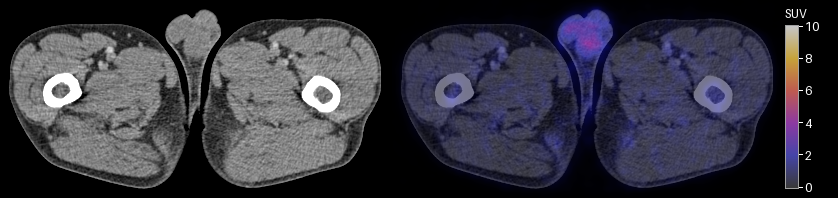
18F-FDG PET/CT, axial view; left: CT; right: fused PET/CT.
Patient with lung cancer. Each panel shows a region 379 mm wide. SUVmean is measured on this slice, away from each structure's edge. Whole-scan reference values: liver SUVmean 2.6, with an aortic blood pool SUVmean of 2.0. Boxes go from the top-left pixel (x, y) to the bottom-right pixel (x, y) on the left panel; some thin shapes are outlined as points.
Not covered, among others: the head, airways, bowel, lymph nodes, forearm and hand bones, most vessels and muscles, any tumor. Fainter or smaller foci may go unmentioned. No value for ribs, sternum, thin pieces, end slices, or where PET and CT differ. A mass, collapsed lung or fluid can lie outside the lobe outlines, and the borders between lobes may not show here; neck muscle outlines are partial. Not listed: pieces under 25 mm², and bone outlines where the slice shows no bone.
Level of the upper thighs, below the pelvic bones.
The left gluteus maximus is at (237, 122) to (339, 172), SUVmean about 0.6. The right gluteus maximus is at (54, 121) to (150, 172), SUVmean about 0.5. The left femur is at (302, 75) to (340, 112), SUVmean about 1.0. Right femur (43, 73) to (81, 107): SUVmean about 0.8.